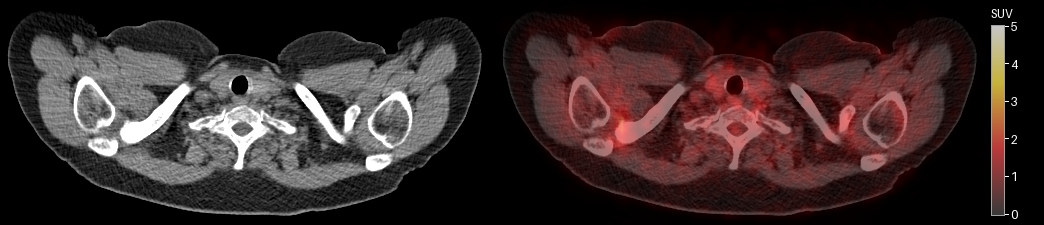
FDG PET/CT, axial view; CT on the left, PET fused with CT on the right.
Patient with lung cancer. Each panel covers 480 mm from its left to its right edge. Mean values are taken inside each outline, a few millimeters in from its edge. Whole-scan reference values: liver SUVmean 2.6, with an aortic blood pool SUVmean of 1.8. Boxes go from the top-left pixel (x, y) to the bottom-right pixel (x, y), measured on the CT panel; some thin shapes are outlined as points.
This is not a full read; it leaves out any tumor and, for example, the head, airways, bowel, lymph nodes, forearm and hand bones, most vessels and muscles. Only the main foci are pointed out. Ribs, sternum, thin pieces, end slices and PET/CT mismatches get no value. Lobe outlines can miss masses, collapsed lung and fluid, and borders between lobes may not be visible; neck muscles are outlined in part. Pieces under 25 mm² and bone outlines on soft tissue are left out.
The slice passes through the thoracic inlet.
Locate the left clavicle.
Outline (296, 84) (303, 86) (312, 95) (332, 126) (349, 138) (346, 143) (331, 136) (299, 95).
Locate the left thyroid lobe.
At (255, 81) to (265, 98).
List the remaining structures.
Left rib: (266, 117) to (294, 133)
Right thyroid lobe: (218, 78) to (228, 97)
Left humerus: (367, 90) to (411, 148); SUVmean 0.7
Right humerus: (74, 75) to (115, 134); SUVmean 0.8
Right scapula: (90, 126) to (121, 155); SUVmean 0.8
Right clavicle: outline (182, 84) (187, 84) (188, 90) (160, 125) (135, 141) (128, 142) (121, 137) (125, 122) (147, 119); SUVmean 0.9
Right rib: (189, 116) to (220, 130)
Left deep back muscles: (248, 141) to (274, 167); SUVmean 0.7
Right deep back muscles: (208, 138) to (234, 164); SUVmean 0.7
Left scapula: (341, 106) to (368, 145) and (366, 153) to (390, 170); SUVmean 0.8
Vertebra: outline (240, 106) (256, 112) (260, 123) (273, 133) (264, 133) (252, 140) (243, 151) (242, 165) (237, 168) (237, 145) (227, 134) (211, 133) (209, 128) (212, 124) (222, 123) (228, 112); SUVmean 1.1